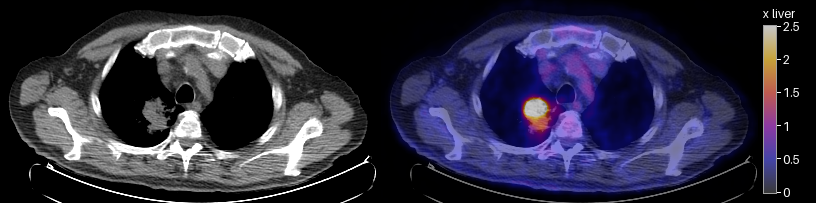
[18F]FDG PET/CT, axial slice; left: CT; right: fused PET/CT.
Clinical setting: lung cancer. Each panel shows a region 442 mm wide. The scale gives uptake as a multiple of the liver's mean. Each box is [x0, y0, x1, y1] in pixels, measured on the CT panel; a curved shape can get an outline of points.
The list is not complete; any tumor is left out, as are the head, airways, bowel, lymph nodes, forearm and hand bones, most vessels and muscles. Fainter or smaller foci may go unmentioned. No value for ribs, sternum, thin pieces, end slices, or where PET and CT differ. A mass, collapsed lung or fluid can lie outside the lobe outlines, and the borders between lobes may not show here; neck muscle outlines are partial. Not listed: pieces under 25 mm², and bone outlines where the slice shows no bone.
Thoracic level.
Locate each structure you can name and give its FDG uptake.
Left upper lobe, [201, 60, 272, 148], mean uptake 0.2 times the liver's. The right upper lobe is at [100, 46, 174, 146] and [170, 105, 183, 124], mean uptake 0.3 times the liver's. Left deep back muscles [191, 154, 217, 174]: mean uptake 0.4 times the liver's. Right deep back muscles [152, 154, 181, 173]: mean uptake 0.4 times the liver's. The left clavicle is at [208, 50, 224, 59]. The right clavicle is at [167, 51, 173, 56]. The left scapula is at outline 310,118 320,122 322,132 303,143 297,174 285,172 288,161 285,154 270,152 258,156 285,147, mean uptake 0.3 times the liver's. Right scapula at outline 50,107 63,108 76,131 82,136 97,136 100,141 111,145 114,153 112,149 106,152 102,145 99,146 94,141 93,145 90,141 85,141 80,147 79,157 68,159 65,155 73,147 73,140 64,122 49,113. Sternum: [166, 25, 219, 48]. Vertebrae (parts of two levels), [175, 113, 200, 137] and [158, 141, 181, 159] and [192, 144, 200, 148] and [178, 147, 200, 170], mean uptake 0.8 times the liver's. Right ribs: [135, 45, 140, 50] and [102, 52, 116, 77] and [92, 95, 100, 115] and outline 171,132 173,138 157,153 127,152 117,143 138,148 154,147 167,139. Left ribs at [235, 41, 253, 61] and [272, 87, 280, 108] and [260, 127, 274, 143] and [203, 142, 227, 156].
A focus of increased uptake lies in the right lung field, in or next to the right upper lobe, at [141, 97, 168, 130]; peak above 2.5 times the liver's mean, the top of the scale.